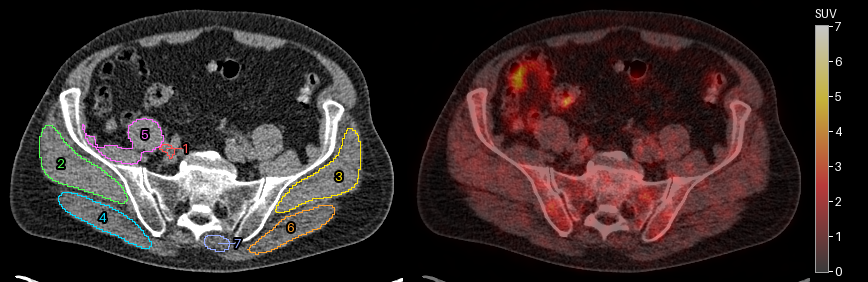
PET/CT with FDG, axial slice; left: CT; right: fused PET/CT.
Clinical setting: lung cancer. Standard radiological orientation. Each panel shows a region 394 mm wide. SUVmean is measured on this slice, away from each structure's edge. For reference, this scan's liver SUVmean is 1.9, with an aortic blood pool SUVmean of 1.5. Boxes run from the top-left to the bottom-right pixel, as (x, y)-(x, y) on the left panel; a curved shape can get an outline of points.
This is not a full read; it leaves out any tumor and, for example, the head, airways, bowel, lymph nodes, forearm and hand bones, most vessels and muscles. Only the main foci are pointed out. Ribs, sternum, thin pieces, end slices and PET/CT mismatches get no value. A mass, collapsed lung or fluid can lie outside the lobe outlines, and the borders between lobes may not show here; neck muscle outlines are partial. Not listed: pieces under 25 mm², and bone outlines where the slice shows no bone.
Pelvis.
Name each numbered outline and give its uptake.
1: right iliac vein
2: right gluteus medius, SUVmean 1.1
3: left gluteus medius, SUVmean 0.9
4: right gluteus maximus, SUVmean 0.7
5: right iliopsoas, SUVmean 0.9
6: left gluteus maximus, SUVmean 0.8
7: left deep back muscles, SUVmean 0.8
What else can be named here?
Left iliac artery: (239, 136)-(255, 158)
Right iliac artery: (170, 135)-(178, 146)
Left iliac vein: (225, 142)-(246, 161); SUVmean 1.3, below the liver
Right deep back muscles: (165, 227)-(191, 248); SUVmean 0.6
Left iliopsoas: (252, 118)-(326, 174); SUVmean 1.0
Left ilium: outline (326, 99) (343, 107) (331, 154) (284, 187) (263, 226) (251, 238) (236, 240) (241, 222) (261, 197) (265, 178) (292, 175) (312, 164) (326, 149) (326, 110) (322, 106); SUVmean 1.6
Right ilium: outline (72, 87) (80, 88) (78, 121) (89, 146) (115, 164) (141, 168) (144, 189) (154, 199) (163, 221) (158, 224) (158, 228) (163, 229) (160, 235) (153, 235) (142, 223) (118, 173) (82, 149) (68, 132) (59, 96); SUVmean 1.8
Sacrum: (144, 162)-(263, 240); SUVmean 1.6
Vertebra: (204, 152)-(218, 157)
There is also increased uptake at (108, 70)-(115, 85) (peak SUV 4.7 in this picture), outside the named organs.